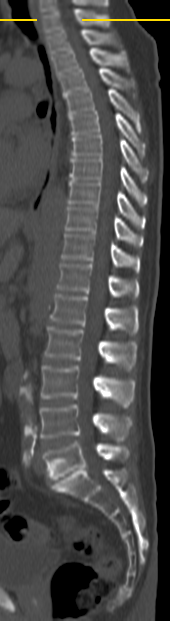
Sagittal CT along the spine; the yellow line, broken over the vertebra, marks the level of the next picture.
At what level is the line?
The line runs through the body of T1.
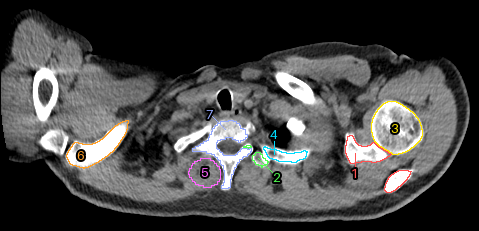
Axial CT, soft-tissue window.
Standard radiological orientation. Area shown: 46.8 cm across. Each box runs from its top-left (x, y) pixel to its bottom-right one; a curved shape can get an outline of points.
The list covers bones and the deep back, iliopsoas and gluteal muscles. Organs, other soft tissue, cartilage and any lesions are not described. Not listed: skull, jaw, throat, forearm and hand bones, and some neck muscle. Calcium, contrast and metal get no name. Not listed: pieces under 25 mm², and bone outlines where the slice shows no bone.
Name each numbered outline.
1: left scapula
2: T2
3: left humerus
4: left rib 2
5: right paraspinal muscles
6: right clavicle
7: T1
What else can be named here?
Left rib 1: (287, 119) to (303, 134) and (247, 123) to (253, 131)
Right rib 1: (175, 125) to (210, 151)
Left clavicle: (274, 71) to (313, 103)
Right humerus: (33, 68) to (58, 124)
Right scapula: (40, 129) to (67, 154)
Left paraspinal muscles: (235, 161) to (268, 191)